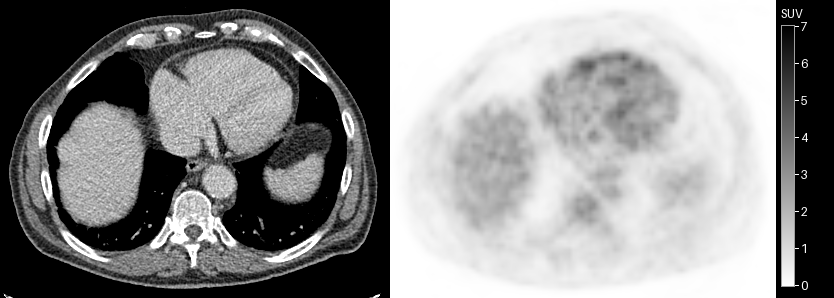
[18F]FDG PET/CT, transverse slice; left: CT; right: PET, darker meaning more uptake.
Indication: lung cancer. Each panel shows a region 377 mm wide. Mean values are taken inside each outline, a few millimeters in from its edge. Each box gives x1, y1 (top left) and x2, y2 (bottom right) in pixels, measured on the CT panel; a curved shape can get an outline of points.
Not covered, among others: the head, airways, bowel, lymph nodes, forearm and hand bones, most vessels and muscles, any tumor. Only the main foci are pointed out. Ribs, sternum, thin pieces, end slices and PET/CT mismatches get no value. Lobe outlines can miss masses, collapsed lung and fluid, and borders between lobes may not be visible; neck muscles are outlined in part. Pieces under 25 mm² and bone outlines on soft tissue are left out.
Level of the lung bases and upper abdomen.
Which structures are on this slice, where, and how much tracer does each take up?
| Structure | Location | Uptake |
|---|---|---|
| liver | x1=59 y1=104 x2=141 y2=223 | SUVmean 2.2 |
| left lower lobe | x1=224 y1=123 x2=346 y2=251 | SUVmean 0.8, well below the liver |
| right lower lobe | outline 63,103 86,103 55,146 59,202 76,223 104,226 130,213 139,196 148,149 161,150 186,161 186,173 173,189 163,222 147,242 130,250 100,250 79,239 60,217 53,193 47,144 57,110 | SUVmean 0.6, well below the liver |
| right middle lobe | x1=65 y1=54 x2=147 y2=114 | SUVmean 0.3, well below the liver |
| left upper lobe | x1=297 y1=66 x2=341 y2=123 | SUVmean 0.4, well below the liver |
| spleen | x1=268 y1=155 x2=320 y2=197 | SUVmean 1.7, below the liver |
| myocardium | outline 271,75 278,75 292,87 295,97 292,114 280,133 263,148 252,153 236,153 217,136 214,117 217,110 237,84 | SUVmean 2.6, above the liver |
| right atrium | x1=150 y1=80 x2=207 y2=148 | SUVmean 2.2, similar to the liver |
| left ventricle | x1=228 y1=84 x2=287 y2=140 | SUVmean 2.5, similar to the liver |
| right ventricle | x1=176 y1=49 x2=275 y2=119 | SUVmean 2.8, above the liver |
| aorta | x1=202 y1=164 x2=236 y2=199 | SUVmean 2.0, similar to the liver |
| inferior vena cava | x1=160 y1=134 x2=199 y2=156 | - |
| left deep back muscles | x1=199 y1=247 x2=252 y2=271 | SUVmean 0.8 |
| right deep back muscles | x1=133 y1=249 x2=187 y2=271 | SUVmean 0.8 |
| vertebrae (parts of two levels) | x1=171 y1=190 x2=215 y2=240 and x1=185 y1=244 x2=199 y2=263 | SUVmean 2.2 |
| right ribs | x1=68 y1=64 x2=95 y2=88 and x1=39 y1=117 x2=50 y2=146 and x1=42 y1=170 x2=52 y2=200 and x1=149 y1=218 x2=172 y2=248 and outline 63,232 72,235 80,243 92,249 96,255 107,258 107,260 94,259 76,250 65,239 | - |
| left ribs | x1=303 y1=55 x2=326 y2=82 and x1=342 y1=112 x2=353 y2=137 and x1=341 y1=167 x2=350 y2=194 and x1=214 y1=218 x2=235 y2=246 and outline 314,235 320,237 303,253 286,260 264,259 276,257 309,240 | - |